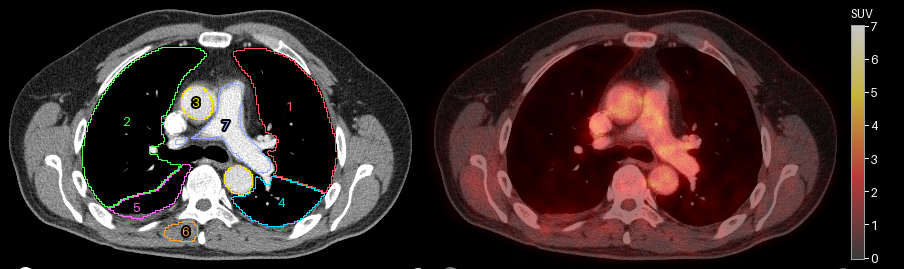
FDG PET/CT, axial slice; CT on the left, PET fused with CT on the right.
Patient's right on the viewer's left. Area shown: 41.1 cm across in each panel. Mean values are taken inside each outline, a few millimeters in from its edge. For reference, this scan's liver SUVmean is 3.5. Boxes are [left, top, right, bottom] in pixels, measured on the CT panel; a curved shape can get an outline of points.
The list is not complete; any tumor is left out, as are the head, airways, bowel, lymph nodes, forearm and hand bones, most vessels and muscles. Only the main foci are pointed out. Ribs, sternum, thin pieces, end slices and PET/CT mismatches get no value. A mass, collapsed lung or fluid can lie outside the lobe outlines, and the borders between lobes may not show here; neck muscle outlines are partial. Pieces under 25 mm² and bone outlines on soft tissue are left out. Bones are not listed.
The slice passes through the chest.
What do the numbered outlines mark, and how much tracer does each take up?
1: left upper lobe, SUVmean 0.6, well below the liver
2: right upper lobe, SUVmean 0.6, well below the liver
3: aorta, SUVmean 2.9, below the liver
4: left lower lobe, SUVmean 1.0, well below the liver
5: right lower lobe, SUVmean 1.1, well below the liver
6: right deep back muscles, SUVmean 1.4
7: pulmonary artery, SUVmean 2.7, below the liver
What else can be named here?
Left deep back muscles: [207, 222, 241, 244]; SUVmean 1.0